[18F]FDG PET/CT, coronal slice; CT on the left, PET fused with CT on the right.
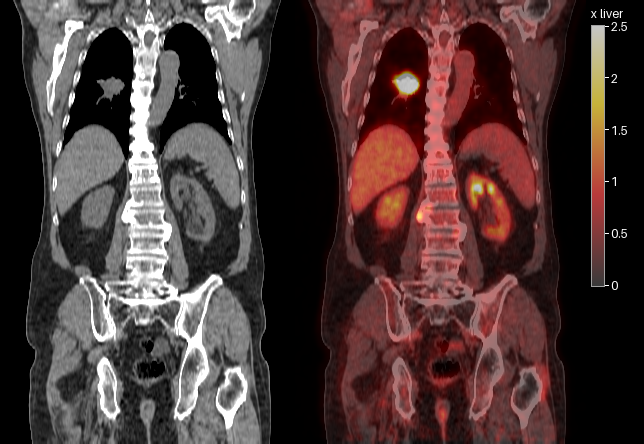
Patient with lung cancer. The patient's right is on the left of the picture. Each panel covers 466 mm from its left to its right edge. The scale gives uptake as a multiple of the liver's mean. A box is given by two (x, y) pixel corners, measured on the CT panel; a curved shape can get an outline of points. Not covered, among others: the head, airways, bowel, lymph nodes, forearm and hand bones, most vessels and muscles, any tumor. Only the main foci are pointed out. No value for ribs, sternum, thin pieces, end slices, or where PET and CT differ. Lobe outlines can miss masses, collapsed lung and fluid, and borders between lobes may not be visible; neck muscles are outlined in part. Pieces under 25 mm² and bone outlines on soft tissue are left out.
The plane lies in the back part of the trunk.
Left kidney, (171, 175)-(216, 240), mean uptake 1.2 times the liver's. The right kidney is at (81, 184)-(113, 230), mean uptake 1.2 times the liver's. Liver, (56, 125)-(124, 215), here 1.0 times the whole liver's mean. Left lower lobe, outline (165, 38) (171, 38) (172, 41) (175, 41) (191, 77) (195, 78) (202, 88) (207, 88) (208, 91) (214, 91) (217, 94) (230, 143) (225, 134) (218, 130) (214, 124) (209, 124) (208, 121) (188, 121) (187, 124) (177, 127) (176, 130) (172, 130) (168, 134) (161, 149) (163, 122) (167, 118) (169, 109) (174, 102) (175, 91) (179, 97) (182, 97) (183, 94) (180, 93) (180, 88) (184, 87) (179, 74) (179, 53) (176, 49) (172, 49) (171, 46) (164, 46), mean uptake 0.3 times the liver's. Right lower lobe (64, 50)-(132, 155): mean uptake 0.3 times the liver's. Left upper lobe, (168, 25)-(217, 93), mean uptake 0.2 times the liver's. Right upper lobe (84, 28)-(129, 71): mean uptake 0.2 times the liver's. The spleen is at (165, 122)-(239, 208), mean uptake 0.7 times the liver's. The aorta is at (148, 50)-(179, 127), mean uptake 0.6 times the liver's. Portal and splenic vein at (196, 166)-(205, 171). Left deep back muscles, (152, 0)-(170, 21), mean uptake 0.5 times the liver's. Right deep back muscles, (126, 0)-(145, 24), mean uptake 0.5 times the liver's. The right gluteus maximus is at (48, 331)-(77, 443), mean uptake 0.3 times the liver's. The left gluteus medius is at (208, 288)-(247, 365), mean uptake 0.3 times the liver's. The right gluteus medius is at (59, 285)-(90, 343), mean uptake 0.3 times the liver's. Left gluteus minimus: (207, 344)-(209, 349). Left psoas, (166, 209)-(186, 287), mean uptake 0.3 times the liver's. Right psoas (107, 203)-(125, 277): mean uptake 0.3 times the liver's. Left hip bone (174, 275)-(222, 418): mean uptake 0.4 times the liver's. Right ilium, (80, 275)-(113, 340), mean uptake 0.4 times the liver's. Right hip bone (97, 356)-(118, 418): mean uptake 0.4 times the liver's. Sacrum, (106, 291)-(182, 337), mean uptake 0.2 times the liver's. Left clavicle: (204, 0)-(215, 2). Left femur, (216, 369)-(246, 430), mean uptake 0.2 times the liver's. The left humerus is at (228, 0)-(255, 21), mean uptake 0.1 times the liver's. Right humerus at (54, 3)-(58, 5). Left scapula, (205, 3)-(242, 43), mean uptake 0.4 times the liver's. Right scapula outline (69, 16) (72, 19) (77, 19) (78, 22) (82, 22) (82, 27) (77, 27) (69, 38) (64, 62) (54, 84) (53, 102) (49, 112) (47, 84) (53, 71) (54, 50) (56, 44) (61, 44) (64, 40) (65, 22): mean uptake 0.4 times the liver's. Vertebrae (parts of 17 levels), (147, 0)-(149, 5) and (145, 9)-(154, 21) and (126, 19)-(135, 27) and (137, 19)-(169, 33) and (136, 34)-(159, 55) and (135, 53)-(156, 71) and (134, 69)-(154, 87) and (133, 84)-(151, 99) and (134, 100)-(149, 115) and (133, 116)-(147, 130) and (131, 128)-(151, 146) and (130, 147)-(154, 162) and (130, 166)-(158, 183) and (127, 188)-(162, 205) and (128, 209)-(163, 227) and (129, 231)-(165, 252) and (126, 256)-(165, 277) and (106, 278)-(175, 296), mean uptake 0.6 times the liver's. Right ribs at (87, 28)-(102, 43) and (125, 31)-(135, 43) and (133, 47)-(135, 55) and (78, 50)-(85, 65) and (73, 72)-(79, 87) and (69, 94)-(74, 105) and (62, 116)-(68, 127) and (56, 141)-(60, 155) and (53, 178)-(55, 190) and (54, 216)-(57, 224). The left ribs are at outline (177, 19) (187, 19) (188, 22) (194, 22) (195, 25) (201, 25) (202, 28) (206, 28) (210, 40) (208, 37) (205, 37) (205, 34) (201, 33) (197, 27) (193, 27) (192, 24) (188, 24) (187, 21) (178, 21) (177, 24) (168, 24) (168, 22) (176, 22) and (160, 38)-(163, 43) and (212, 47)-(217, 62) and (216, 72)-(221, 83) and (218, 91)-(223, 102) and (223, 109)-(229, 121) and (228, 128)-(233, 140) and (237, 156)-(242, 168) and (242, 191)-(245, 202).
On PET there is increased uptake at (178, 184)-(186, 193) and (194, 184)-(197, 190), in or next to the left kidney (brightest of these: peak above 2.5 times the liver's mean, the top of the scale).
Focal uptake in the right lung field, in or next to the right lower lobe, at (98, 72)-(124, 93): peak above 2.5 times the liver's mean, the top of the scale.